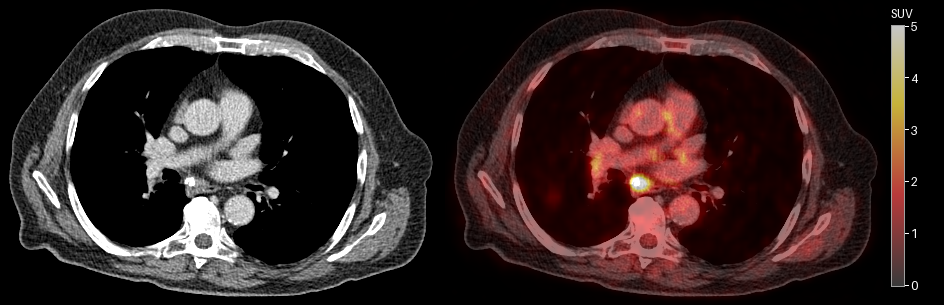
PET/CT with FDG, axial view; CT on the left, PET fused with CT on the right.
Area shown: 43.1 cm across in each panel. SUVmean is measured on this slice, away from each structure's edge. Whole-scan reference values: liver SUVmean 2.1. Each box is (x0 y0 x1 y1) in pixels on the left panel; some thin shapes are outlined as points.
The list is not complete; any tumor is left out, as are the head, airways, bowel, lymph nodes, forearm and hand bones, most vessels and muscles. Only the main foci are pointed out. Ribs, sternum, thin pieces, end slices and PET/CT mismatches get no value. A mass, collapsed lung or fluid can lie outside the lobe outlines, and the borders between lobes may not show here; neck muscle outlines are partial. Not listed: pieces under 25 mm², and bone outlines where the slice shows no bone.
Thoracic level.
Anatomy and uptake:
Left lower lobe: (234 161 356 263); SUVmean 0.3, well below the liver
Right lower lobe: (72 170 187 246); SUVmean 0.5, well below the liver
Right middle lobe: (71 96 162 174); SUVmean 0.3, well below the liver
Left upper lobe: (220 55 356 184); SUVmean 0.3, well below the liver
Right upper lobe: (86 47 214 118); SUVmean 0.3, well below the liver
Aorta: (183 99 219 135) and (225 195 254 226); SUVmean 1.5, below the liver
Pulmonary artery: (217 90 251 146) and (149 148 208 172) and (269 188 278 197); SUVmean 1.4, below the liver
Left deep back muscles: (203 261 245 280); SUVmean 0.9
Right deep back muscles: (152 255 193 274); SUVmean 1.0
Left scapula: outline 382,213 385,217 379,229 362,237 345,254 328,260 331,255 340,252 363,235 374,218
Right scapula: (34 172 59 206)
Sternum: (213 37 248 52)
Vertebrae (parts of two levels): (163 202 234 261) and (195 258 205 268); SUVmean 1.1
Right ribs: (140 41 154 49) and (83 64 105 89) and (66 115 76 151) and outline 69,185 94,228 115,247 133,254 106,251 88,234 75,214 and outline 185,223 188,230 184,237 171,241 157,257 146,252 149,251 148,247 151,245 164,241 177,233 and (135 252 144 255)
Left ribs: (302 56 324 72) and (349 98 362 134) and (357 152 365 183) and outline 352,204 353,214 347,228 338,241 323,254 332,243 337,227 and (221 230 234 248)
Focal uptake in the chest, near the midline, next to the right lower lobe, at (185 175 204 191): peak above SUV 5, the top of the scale.